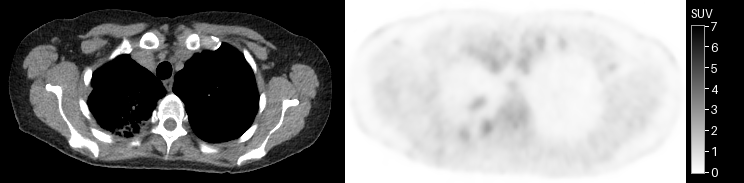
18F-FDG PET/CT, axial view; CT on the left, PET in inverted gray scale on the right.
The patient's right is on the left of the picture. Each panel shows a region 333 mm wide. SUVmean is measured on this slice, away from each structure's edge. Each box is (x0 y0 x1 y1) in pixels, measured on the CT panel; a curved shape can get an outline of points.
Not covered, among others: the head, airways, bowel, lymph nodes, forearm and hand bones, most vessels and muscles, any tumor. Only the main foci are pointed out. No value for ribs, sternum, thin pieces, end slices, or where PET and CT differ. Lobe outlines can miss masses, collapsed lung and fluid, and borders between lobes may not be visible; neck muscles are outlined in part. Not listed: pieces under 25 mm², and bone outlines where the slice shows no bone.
Thoracic level.
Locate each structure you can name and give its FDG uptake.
On this slice:
- Left upper lobe: (173 43 258 142); SUVmean 0.3
- Right upper lobe: (88 54 164 136); SUVmean 0.6
- Left deep back muscles: (172 137 195 156); SUVmean 0.9
- Right deep back muscles: (141 135 165 154); SUVmean 1.0
- Left clavicle: (185 33 199 48)
- Right clavicle: (139 32 158 48); SUVmean 1.2
- Left scapula: outline 286,99 295,99 297,103 284,111 280,125 266,141 264,154 239,162 243,154 258,147 277,125 281,117 282,104
- Right scapula: outline 48,84 60,87 64,115 80,135 96,144 96,154 86,145 74,146 70,143 70,129 61,114 58,97 46,88
- Vertebrae (parts of two levels): (161 95 179 106) and (151 103 186 146)
- Right ribs: (110 42 129 60) and (84 71 91 85) and (81 102 88 117) and (152 112 156 122) and (93 131 111 142)
- Left ribs: (213 39 220 50) and (244 52 255 72) and (259 96 264 111) and (240 127 255 141) and (202 146 211 150)